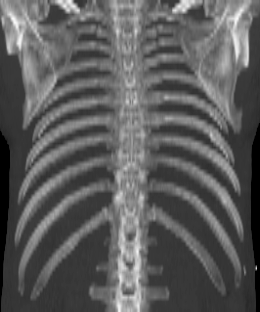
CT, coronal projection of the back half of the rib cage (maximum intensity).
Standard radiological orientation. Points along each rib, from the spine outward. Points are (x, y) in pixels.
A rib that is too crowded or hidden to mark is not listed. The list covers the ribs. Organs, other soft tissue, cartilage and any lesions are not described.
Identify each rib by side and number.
Right 1st rib: (96, 7) (76, 15)
Right 2nd rib: (97, 18)
Left 2nd rib: (196, 25)
Right 3rd rib: (97, 30) (76, 29)
Left 3rd rib: (155, 28)
Right 4th rib: (97, 45) (76, 46)
Left 4th rib: (155, 45) (176, 41)
Right 5th rib: (98, 63) (78, 66)
Left 5th rib: (156, 57) (177, 57)
Right 6th rib: (100, 82) (79, 85) (59, 94)
Left 6th rib: (158, 76) (179, 76) (199, 87)
Right 7th rib: (101, 101) (80, 103) (59, 112)
Left 7th rib: (159, 97) (180, 97) (201, 105)
Right 8th rib: (101, 120) (80, 124) (60, 131)
Left 8th rib: (159, 118) (180, 118) (201, 126)
Right 9th rib: (101, 139) (80, 143) (59, 154)
Left 9th rib: (160, 139) (180, 141) (201, 149)
Right 10th rib: (101, 159) (80, 168) (59, 181)
Left 10th rib: (159, 157) (180, 164) (201, 177)
Right 11th rib: (100, 184) (79, 194) (58, 211)
Left 11th rib: (159, 186) (180, 192) (200, 207)
Right 12th rib: (99, 218) (78, 235) (57, 257)
Left 12th rib: (158, 215) (178, 229) (199, 251)